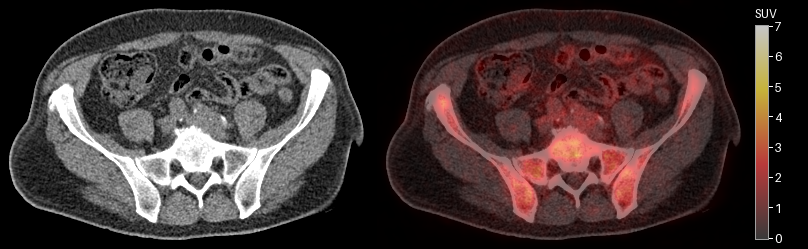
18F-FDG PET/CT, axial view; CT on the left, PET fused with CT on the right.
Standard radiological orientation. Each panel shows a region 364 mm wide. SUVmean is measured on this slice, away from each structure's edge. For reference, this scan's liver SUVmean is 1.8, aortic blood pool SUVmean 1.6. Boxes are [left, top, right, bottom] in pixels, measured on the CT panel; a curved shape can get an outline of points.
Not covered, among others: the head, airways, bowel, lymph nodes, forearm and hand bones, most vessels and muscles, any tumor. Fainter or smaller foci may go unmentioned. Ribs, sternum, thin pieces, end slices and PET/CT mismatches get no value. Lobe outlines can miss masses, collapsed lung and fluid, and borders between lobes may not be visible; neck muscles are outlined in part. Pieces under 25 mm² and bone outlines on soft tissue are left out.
Pelvis.
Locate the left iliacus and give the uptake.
Outline 305,89 306,104 295,127 269,144 259,144 257,140 263,134 296,110; SUVmean about 0.6.
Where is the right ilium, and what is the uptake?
Outline 63,83 72,86 76,113 87,133 108,151 129,157 158,192 155,222 137,213 133,189 122,169 76,136 65,124 55,104 50,108 51,95; SUVmean about 2.2.
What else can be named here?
Right iliac artery: [170, 98, 184, 119]; SUVmean about 1.3, below the liver
Right deep back muscles: [162, 191, 195, 222]; SUVmean about 0.5
Left psoas: [233, 101, 266, 136]; SUVmean about 0.7
Right iliacus: outline 93,132 113,138 122,145 132,148 135,153 125,154 111,150 103,145
Left gluteus medius: outline 328,97 332,98 335,116 332,136 323,153 289,184 268,193 265,182 277,155 310,127; SUVmean about 0.5
Right psoas: [120, 109, 153, 139]; SUVmean about 0.6
Left iliac artery: [194, 105, 232, 127]; SUVmean about 1.6, similar to the liver
Right common iliac vein: [159, 115, 175, 134]; SUVmean about 1.2, below the liver
Right gluteus medius: outline 50,125 61,126 80,145 118,171 129,183 132,192 129,201 119,201 66,167 48,137; SUVmean about 0.5
Left iliac vein: [187, 114, 229, 139]; SUVmean about 1.5, below the liver
Left deep back muscles: [205, 189, 233, 219]; SUVmean about 0.7
Left gluteus maximus: [270, 182, 301, 205]
Right gluteus maximus: outline 80,186 90,186 101,192 126,209 130,217 91,201 80,193; SUVmean about 0.4
Left ilium: outline 316,68 327,74 329,82 315,113 278,149 267,165 259,185 259,207 249,216 240,217 234,199 239,178 254,161 259,149 278,143 302,119 310,91 311,71; SUVmean about 2.2
Sacrum: [136, 126, 255, 205]; SUVmean about 2.5